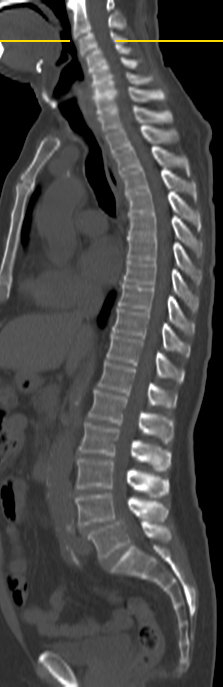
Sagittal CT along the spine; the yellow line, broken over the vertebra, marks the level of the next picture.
The line runs through the body of C3.
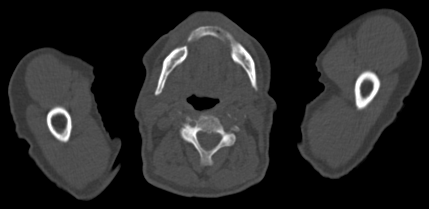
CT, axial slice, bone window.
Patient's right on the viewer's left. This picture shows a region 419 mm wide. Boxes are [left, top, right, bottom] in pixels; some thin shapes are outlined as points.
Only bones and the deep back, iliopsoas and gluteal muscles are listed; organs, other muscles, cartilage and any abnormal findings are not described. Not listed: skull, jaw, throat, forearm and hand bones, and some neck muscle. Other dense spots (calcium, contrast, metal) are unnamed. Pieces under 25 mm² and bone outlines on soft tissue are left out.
Structures:
C3 vertebra: [181, 115, 235, 165] and [231, 126, 238, 131]
Left humerus: [354, 69, 379, 110]
Right humerus: [46, 105, 71, 143]